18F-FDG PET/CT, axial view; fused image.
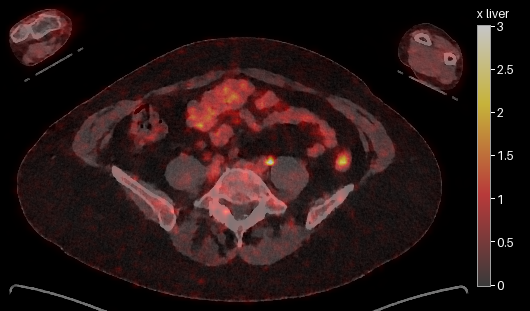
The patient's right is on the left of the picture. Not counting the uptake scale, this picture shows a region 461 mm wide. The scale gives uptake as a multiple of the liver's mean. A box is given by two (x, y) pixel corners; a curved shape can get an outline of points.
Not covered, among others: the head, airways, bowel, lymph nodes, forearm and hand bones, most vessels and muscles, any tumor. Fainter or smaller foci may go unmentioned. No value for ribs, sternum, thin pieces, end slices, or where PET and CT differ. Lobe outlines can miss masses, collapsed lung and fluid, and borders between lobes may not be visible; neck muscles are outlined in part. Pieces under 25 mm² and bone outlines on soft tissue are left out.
Level of the iliac crests.
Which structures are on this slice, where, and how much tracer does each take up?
The left iliac artery is at (258, 158)-(267, 169). Right iliac artery at (213, 155)-(223, 163). The left iliac vein is at (236, 159)-(263, 174). The right iliac vein is at (207, 164)-(220, 175). Left paraspinal muscles, (245, 225)-(303, 263), about 0.2 x liver. The right paraspinal muscles are at (175, 218)-(232, 263), about 0.2 x liver. Right gluteus medius at (125, 192)-(154, 220). Left psoas muscle (270, 158)-(306, 195): about 0.2 x liver. Right psoas muscle (165, 158)-(206, 189): about 0.2 x liver. Right iliacus muscle at (150, 185)-(157, 191). The left iliac bone is at outline (347, 185) (352, 185) (352, 189) (343, 200) (308, 229) (305, 224) (312, 207) (320, 205), about 0.4 x liver. Right iliac bone outline (113, 167) (120, 168) (125, 175) (172, 205) (175, 220) (169, 231) (162, 228) (158, 215) (146, 201) (116, 180) (111, 171): about 0.5 x liver. Vertebra outline (228, 168) (251, 170) (287, 207) (283, 214) (265, 212) (260, 220) (244, 230) (240, 246) (235, 232) (224, 221) (209, 209) (193, 204) (215, 186): about 0.6 x liver.
Further areas of uptake in the abdomen or pelvis: (340, 159)-(345, 163); up to 2.4 x liver.